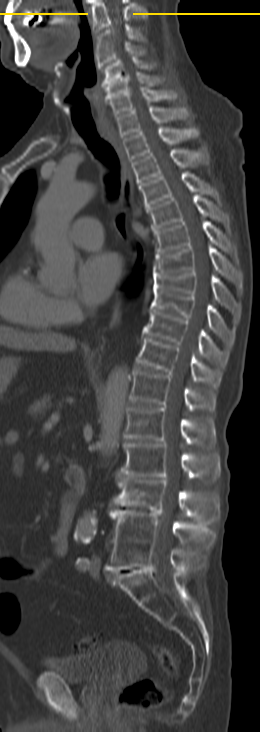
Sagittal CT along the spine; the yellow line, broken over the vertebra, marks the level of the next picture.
Level: C2.
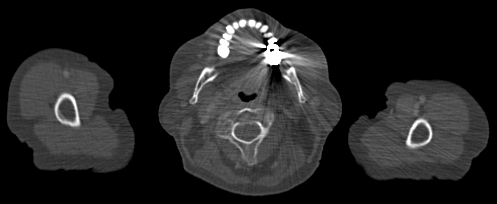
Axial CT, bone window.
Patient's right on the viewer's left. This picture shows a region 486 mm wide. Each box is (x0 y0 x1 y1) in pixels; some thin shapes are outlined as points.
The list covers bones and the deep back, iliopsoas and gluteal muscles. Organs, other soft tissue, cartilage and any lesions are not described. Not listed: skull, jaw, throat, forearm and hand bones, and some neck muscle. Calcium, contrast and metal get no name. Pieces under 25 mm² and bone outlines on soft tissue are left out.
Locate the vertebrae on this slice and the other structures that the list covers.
The C2 vertebra is at (218 107 273 165). Left humerus at (406 117 432 150). Right humerus: (54 92 80 129).